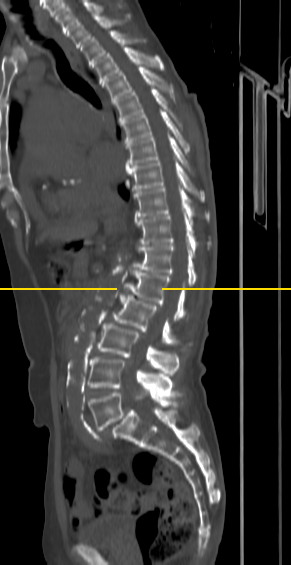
Sagittal CT along the spine; the yellow line, broken over the vertebra, marks the level of the next picture.
The slice is at L1.
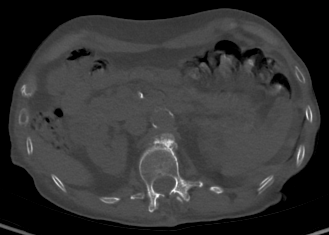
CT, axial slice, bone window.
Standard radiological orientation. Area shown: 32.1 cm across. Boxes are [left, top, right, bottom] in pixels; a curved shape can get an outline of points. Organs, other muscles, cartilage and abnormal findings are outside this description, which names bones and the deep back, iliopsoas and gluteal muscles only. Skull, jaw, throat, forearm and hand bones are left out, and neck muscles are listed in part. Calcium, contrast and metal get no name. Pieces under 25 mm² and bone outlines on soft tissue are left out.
On this slice:
L1 vertebra: outline 162,137 173,141 179,176 184,181 198,181 201,185 190,186 186,191 188,200 184,200 177,192 170,192 176,183 172,177 157,178 152,189 162,195 156,198 155,208 150,211 139,163 143,154 and [131, 194, 142, 198]
Left 8th rib: [295, 67, 304, 82]
Left 9th rib: [306, 107, 312, 121]
Left 10th rib: [297, 146, 304, 164]
Left 11th rib: [258, 177, 272, 191]
Left 12th rib: [209, 186, 222, 193]
Right 8th rib: [21, 85, 30, 95]
Right 9th rib: [19, 109, 27, 124]
Right 10th rib: [26, 138, 31, 154]
Right 11th rib: [52, 175, 65, 191]
Right 12th rib: [101, 198, 119, 203]
Left deep back muscles: [179, 190, 248, 214]
Right deep back muscles: [114, 202, 164, 220]
Right psoas: [130, 176, 137, 185]